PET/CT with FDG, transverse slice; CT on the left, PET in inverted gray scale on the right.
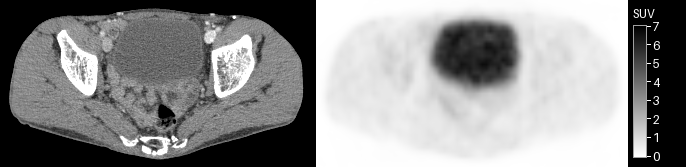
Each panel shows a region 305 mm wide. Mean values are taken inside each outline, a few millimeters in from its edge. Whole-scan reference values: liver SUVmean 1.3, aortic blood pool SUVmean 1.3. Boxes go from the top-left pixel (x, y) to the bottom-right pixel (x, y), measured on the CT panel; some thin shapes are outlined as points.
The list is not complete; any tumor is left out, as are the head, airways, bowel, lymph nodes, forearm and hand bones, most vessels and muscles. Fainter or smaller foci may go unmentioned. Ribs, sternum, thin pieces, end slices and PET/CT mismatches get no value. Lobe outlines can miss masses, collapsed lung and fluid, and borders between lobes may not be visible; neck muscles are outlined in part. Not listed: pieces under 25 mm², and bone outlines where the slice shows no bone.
The slice passes through the pelvis.
| Structure | Location | Uptake |
|---|---|---|
| left external iliac or femoral artery | (214, 27) to (221, 32) | - |
| right external iliac artery | (99, 30) to (104, 37) | - |
| left external iliac or femoral vein | (203, 30) to (215, 43) | - |
| right external iliac vein | (102, 38) to (112, 52) | - |
| left gluteus maximus | outline (293, 96) (296, 96) (295, 108) (284, 120) (256, 121) (204, 143) (193, 141) (203, 127) (228, 110) | mean SUV 0.6 |
| right gluteus maximus | outline (19, 101) (82, 110) (105, 125) (121, 144) (113, 148) (85, 132) (28, 117) (20, 111) | mean SUV 0.6 |
| left gluteus medius | (239, 47) to (298, 101) | mean SUV 0.6 |
| right gluteus medius | (14, 44) to (56, 104) | mean SUV 0.7 |
| left gluteus minimus | outline (267, 41) (273, 45) (269, 75) (253, 91) (237, 94) (253, 75) (263, 44) | mean SUV 0.6 |
| right gluteus minimus | outline (43, 35) (50, 38) (56, 64) (75, 91) (54, 83) (43, 71) (39, 58) (39, 41) | mean SUV 0.7 |
| left iliopsoas muscle | (216, 19) to (258, 46) | mean SUV 0.6 |
| right iliopsoas muscle | (51, 19) to (98, 54) | mean SUV 0.7 |
| left iliac bone and acetabulum | (213, 35) to (253, 97) | mean SUV 0.9 |
| right iliac bone | (57, 30) to (96, 95) | mean SUV 1.1 |
| sacrum | (120, 136) to (185, 154) | mean SUV 0.6 |
There is also increased uptake at (118, 22) to (200, 86) (SUV up to 6.7 here).